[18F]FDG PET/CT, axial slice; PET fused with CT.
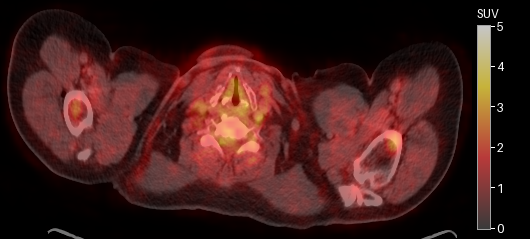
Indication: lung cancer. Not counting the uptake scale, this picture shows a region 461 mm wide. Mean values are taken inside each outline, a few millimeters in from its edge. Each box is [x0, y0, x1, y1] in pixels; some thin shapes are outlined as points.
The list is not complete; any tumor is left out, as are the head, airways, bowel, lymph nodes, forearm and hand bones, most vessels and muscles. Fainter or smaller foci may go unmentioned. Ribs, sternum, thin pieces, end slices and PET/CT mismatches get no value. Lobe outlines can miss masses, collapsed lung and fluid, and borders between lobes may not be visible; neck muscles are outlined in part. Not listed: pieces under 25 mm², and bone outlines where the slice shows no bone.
Level of the lower cervical spine.
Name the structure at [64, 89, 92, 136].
Right humerus, SUVmean about 1.6.
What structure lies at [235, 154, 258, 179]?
Left deep back muscles (part), SUVmean about 1.5.
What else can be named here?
Right deep back muscles (part): [190, 149, 218, 176]; SUVmean about 1.5
Left humerus: [354, 130, 401, 189]; SUVmean about 1.1
Left scapula: [355, 183, 381, 205]; SUVmean about 1.0
Left clavicle: [338, 185, 355, 205]
Right scapula: [78, 150, 90, 160]
Cervical vertebrae (parts of two levels): [198, 115, 261, 139] and [201, 135, 218, 148] and [239, 141, 258, 149]; SUVmean about 2.2